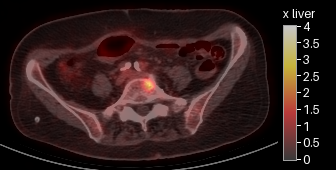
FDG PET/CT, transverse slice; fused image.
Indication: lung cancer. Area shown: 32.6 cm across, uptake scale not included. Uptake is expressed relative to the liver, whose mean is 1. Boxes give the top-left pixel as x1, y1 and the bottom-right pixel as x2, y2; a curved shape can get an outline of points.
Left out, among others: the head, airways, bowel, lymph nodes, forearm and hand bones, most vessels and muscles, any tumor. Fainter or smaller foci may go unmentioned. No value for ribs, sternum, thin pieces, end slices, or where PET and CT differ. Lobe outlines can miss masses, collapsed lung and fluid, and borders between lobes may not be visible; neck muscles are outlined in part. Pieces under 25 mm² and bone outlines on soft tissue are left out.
Pelvis.
The left common iliac artery is at x1=134 y1=62 x2=144 y2=70. Right common iliac artery: x1=119 y1=62 x2=130 y2=70. The left iliac vein is at x1=126 y1=70 x2=146 y2=76. The right iliac vein is at x1=116 y1=74 x2=125 y2=84. The left paraspinal muscles are at x1=150 y1=120 x2=184 y2=141, about 0.2 x liver. Right paraspinal muscles, x1=105 y1=122 x2=141 y2=145, about 0.3 x liver. Left gluteus medius outline 244,53 247,53 248,60 242,74 217,108 206,116 205,110 209,101: about 0.2 x liver. Right gluteus medius outline 32,86 49,95 73,115 83,129 76,128 51,112 36,97: about 0.3 x liver. Left psoas muscle x1=168 y1=67 x2=189 y2=88: about 0.3 x liver. The left iliacus muscle is at x1=197 y1=83 x2=213 y2=93. The right psoas muscle is at x1=92 y1=75 x2=111 y2=96, about 0.3 x liver. Left iliac bone outline 235,26 245,37 243,52 208,99 203,108 202,120 191,133 186,128 186,112 195,98 217,83 230,63 232,32: about 0.6 x liver. Right iliac bone, outline 31,60 38,64 45,82 62,100 94,115 102,132 99,141 90,137 77,117 28,78 26,67, about 0.5 x liver. The sacrum is at x1=173 y1=99 x2=185 y2=111 and x1=158 y1=105 x2=167 y2=110 and x1=103 y1=111 x2=109 y2=116 and x1=121 y1=112 x2=125 y2=119. Vertebra outline 135,79 144,80 176,99 156,97 143,103 127,102 117,111 108,113 108,107 118,101 126,85 and outline 128,109 141,117 145,117 157,109 163,111 165,115 148,119 144,130 140,122 125,119: about 0.7 x liver away from the focus.
Focal uptake in the spine, at x1=146 y1=82 x2=152 y2=88: up to 2.5 x liver.